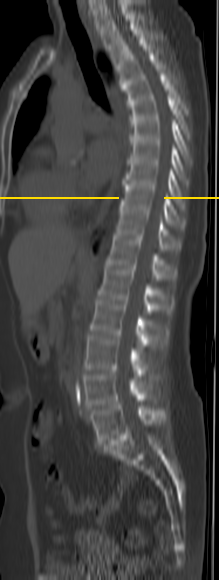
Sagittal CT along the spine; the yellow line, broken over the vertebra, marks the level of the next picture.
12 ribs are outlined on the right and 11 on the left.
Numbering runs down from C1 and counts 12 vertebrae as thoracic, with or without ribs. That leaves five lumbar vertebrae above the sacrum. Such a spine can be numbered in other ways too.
Level: T10.
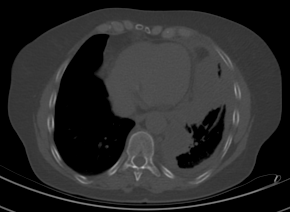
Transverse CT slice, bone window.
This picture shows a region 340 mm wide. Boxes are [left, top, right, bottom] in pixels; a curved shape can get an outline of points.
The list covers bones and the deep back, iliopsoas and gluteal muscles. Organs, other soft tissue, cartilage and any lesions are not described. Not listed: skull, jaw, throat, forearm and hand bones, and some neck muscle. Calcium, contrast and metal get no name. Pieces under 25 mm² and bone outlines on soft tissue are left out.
Part of T9 at [134, 171, 141, 179]. The T10 vertebra is at [119, 131, 159, 176]. Sternum at [136, 25, 149, 32]. The left paraspinal muscles are at [141, 173, 175, 190]. The right paraspinal muscles are at [103, 171, 133, 187]. Right ribs: [55, 63, 66, 82] and [49, 94, 55, 108] and [47, 117, 53, 134] and [51, 147, 61, 166] and [108, 154, 125, 174] and [76, 175, 91, 183]. The left ribs are at [217, 50, 233, 69] and [234, 85, 240, 99] and [232, 111, 238, 126] and [222, 137, 231, 157] and [159, 165, 173, 177] and [189, 171, 209, 184].